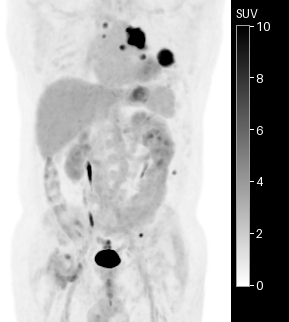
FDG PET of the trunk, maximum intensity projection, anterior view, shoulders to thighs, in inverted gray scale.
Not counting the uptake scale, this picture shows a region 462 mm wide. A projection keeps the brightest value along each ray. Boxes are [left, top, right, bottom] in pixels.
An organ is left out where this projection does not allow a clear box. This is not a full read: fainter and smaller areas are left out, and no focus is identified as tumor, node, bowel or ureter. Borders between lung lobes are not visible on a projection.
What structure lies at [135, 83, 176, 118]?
Spleen, projected value about SUV 2.4.
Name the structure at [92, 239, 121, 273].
Urinary bladder, peak over SUV 10, where the scale ends.
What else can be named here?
Left kidney: [138, 121, 176, 173]; peak SUV 6.0 in this picture
Liver: [34, 78, 136, 162]; projected value about SUV 2.9
Right kidney: [62, 141, 93, 180]; peak over SUV 10, where the scale ends
A focus of increased uptake lies over the left upper lobe, at [123, 24, 146, 51]; peak over SUV 10, where the scale ends. Focal uptake over the left upper lobe, at [156, 48, 175, 67]: peak over SUV 10, where the scale ends. There is a focus of increased uptake in the chest, left of the midline (peak SUV 9.2 in this picture), at [118, 44, 126, 51]. A focus of increased uptake lies in the left lung field, in or next to the left lower lobe, at [138, 52, 145, 60]; peak SUV 7.6 in this picture. Focal uptake in the chest, right of the midline, at [101, 21, 107, 28]: peak SUV 6.8 in this picture.
Further areas of uptake project over the abdomen or pelvis at [88, 211, 93, 228], [54, 272, 65, 283], [66, 272, 76, 281], [105, 277, 111, 288], [106, 291, 112, 298] and [102, 245, 111, 248]; brightest of these: peak SUV 8.7 in this picture.